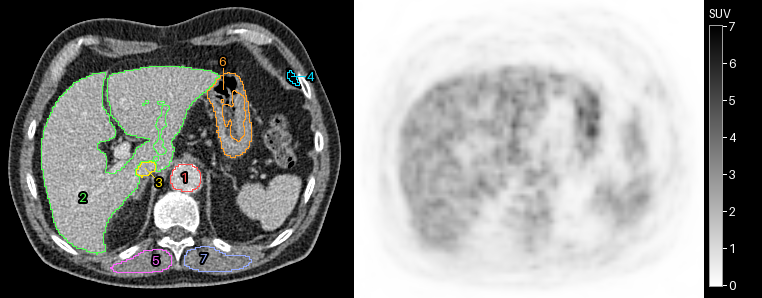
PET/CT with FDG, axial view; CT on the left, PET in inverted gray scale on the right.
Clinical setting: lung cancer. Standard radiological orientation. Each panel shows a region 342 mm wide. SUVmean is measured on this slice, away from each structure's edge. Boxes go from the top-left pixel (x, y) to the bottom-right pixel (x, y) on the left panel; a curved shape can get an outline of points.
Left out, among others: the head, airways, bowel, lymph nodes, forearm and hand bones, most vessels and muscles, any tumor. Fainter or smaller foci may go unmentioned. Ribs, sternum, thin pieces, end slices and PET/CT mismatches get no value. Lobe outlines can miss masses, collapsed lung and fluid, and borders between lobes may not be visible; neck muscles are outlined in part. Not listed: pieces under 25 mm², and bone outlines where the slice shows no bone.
Abdominal level.
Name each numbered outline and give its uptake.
1: aorta, SUVmean about 2.0
2: liver, SUVmean about 2.2
3: inferior vena cava
4: left upper lobe
5: right deep back muscles, SUVmean about 0.7
6: stomach, SUVmean about 1.7; within 1 cm of its outline or inside it: peak SUV 5.0 in this picture
7: left deep back muscles, SUVmean about 0.8
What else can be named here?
Right adrenal gland: (132, 178) to (148, 198)
Spleen: (236, 175) to (302, 229); SUVmean about 2.0
Portal and splenic vein: (110, 142) to (129, 172)
Vertebra: (155, 193) to (199, 231) and (158, 238) to (192, 260); SUVmean about 2.1
Right ribs: (29, 119) to (35, 137) and (27, 173) to (35, 195) and (52, 235) to (74, 252) and (120, 247) to (137, 258)
Left ribs: (298, 73) to (309, 97) and (315, 132) to (322, 149) and (306, 178) to (314, 202) and (272, 229) to (292, 245) and (213, 239) to (231, 251)